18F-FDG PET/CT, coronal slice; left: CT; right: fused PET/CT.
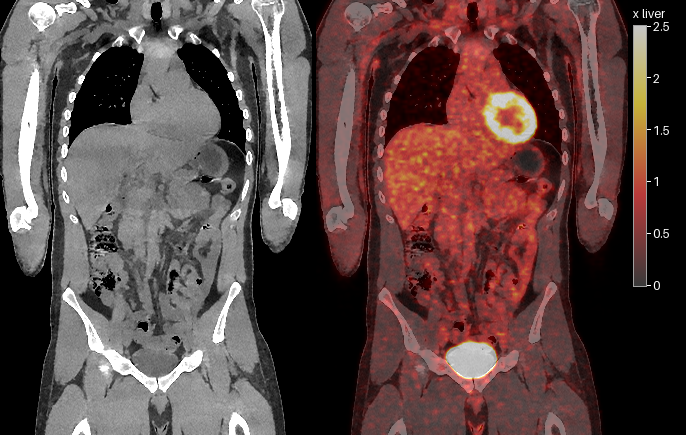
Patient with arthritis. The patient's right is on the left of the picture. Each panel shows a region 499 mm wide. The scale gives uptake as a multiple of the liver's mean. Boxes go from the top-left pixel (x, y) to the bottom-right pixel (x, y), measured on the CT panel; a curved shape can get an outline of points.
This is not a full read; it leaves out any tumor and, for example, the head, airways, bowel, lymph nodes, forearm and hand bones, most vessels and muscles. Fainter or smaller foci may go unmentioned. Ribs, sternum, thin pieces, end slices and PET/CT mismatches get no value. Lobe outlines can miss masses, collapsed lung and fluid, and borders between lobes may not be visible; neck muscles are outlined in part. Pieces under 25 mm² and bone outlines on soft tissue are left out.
The plane lies in the middle of the trunk.
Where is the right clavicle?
At (129, 26) to (143, 41) and (75, 0) to (89, 5).
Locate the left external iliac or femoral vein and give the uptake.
At (183, 334) to (191, 349); about 0.8 x liver.
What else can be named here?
Lower lobe of the right lung: (68, 111) to (106, 143); about 0.2 x liver
Left scapula: (235, 0) to (242, 1)
Left external iliac artery: (185, 325) to (189, 334)
Right gluteus medius: (54, 312) to (73, 368); about 0.3 x liver
Right gluteus minimus: (68, 306) to (84, 353); about 0.2 x liver
Left gluteus minimus: (225, 306) to (239, 358); about 0.2 x liver
Right iliopsoas muscle: (83, 297) to (123, 349) and (87, 379) to (103, 405); about 0.2 x liver
Left lobe of the thyroid: (161, 0) to (170, 18); about 0.7 x liver
Middle lobe of the right lung: (73, 81) to (134, 123); about 0.2 x liver
Right ventricle: outline (171, 79) (189, 81) (189, 86) (174, 93) (168, 105) (170, 123) (177, 134) (164, 135) (155, 130) (160, 123) (157, 100) (159, 97) (170, 96) (173, 93); about 0.9 x liver
Left ventricle: (180, 94) to (215, 134); about 1.5 x liver
Right external iliac artery: (122, 320) to (126, 326)
Right lobe of the thyroid: (142, 0) to (151, 19)
Left femur: (229, 411) to (249, 434); about 0.2 x liver
Right iliac bone, acetabulum and pubis: outline (65, 287) (69, 287) (73, 291) (79, 308) (90, 321) (103, 349) (112, 349) (118, 352) (119, 355) (128, 359) (142, 374) (154, 377) (156, 388) (153, 391) (149, 390) (132, 374) (119, 373) (113, 369) (112, 364) (104, 354) (90, 348) (81, 316) (72, 305) (63, 299); about 0.4 x liver
Aorta: (147, 55) to (167, 91) and (147, 210) to (157, 250); about 0.8 x liver
Right humerus: (18, 66) to (38, 223) and (28, 1) to (55, 30); about 0.2 x liver
Left iliac bone: outline (234, 281) (239, 284) (239, 289) (229, 302) (226, 310) (223, 339) (216, 343) (213, 340) (213, 332) (229, 295) (229, 289); about 0.3 x liver
Stomach with its contents: (190, 141) to (228, 176); about 0.2 x liver
Left humerus: outline (252, 0) (282, 0) (284, 2) (284, 10) (282, 11) (277, 31) (279, 32) (282, 95) (284, 96) (288, 122) (290, 148) (284, 175) (282, 176) (279, 196) (281, 204) (274, 208) (269, 204) (269, 197) (278, 180) (278, 152) (271, 119) (271, 101) (269, 100) (268, 74) (266, 73) (266, 36) (264, 35) (262, 21) (257, 11) (252, 8); about 0.2 x liver
Right external iliac vein: (122, 327) to (131, 345); about 0.7 x liver
Pulmonary artery: (169, 67) to (187, 80); about 0.9 x liver
Bladder: (132, 347) to (177, 373); peak above the display maximum of 2.5 x liver
Right atrium: (129, 81) to (159, 129); about 0.8 x liver
Right femur: (72, 416) to (90, 434) and (99, 360) to (108, 373); about 0.2 x liver
Left acetabulum and pubis: outline (196, 350) (201, 351) (199, 363) (193, 369) (182, 370) (164, 391) (161, 390) (158, 377) (168, 374) (185, 356) (192, 355); about 0.5 x liver
Left clavicle: (169, 25) to (181, 38)
Pancreas: (128, 169) to (196, 204); about 0.7 x liver
Liver: (66, 125) to (196, 228); mean uptake on this slice 1.0 times the whole liver's mean
Left iliopsoas muscle: (190, 291) to (226, 356) and (209, 361) to (228, 400); about 0.3 x liver
Right iliac artery: (145, 256) to (154, 280)
Upper lobe of the right lung: (83, 45) to (142, 84); about 0.2 x liver
Heart muscle: outline (188, 87) (203, 90) (217, 106) (220, 117) (219, 128) (215, 134) (206, 139) (194, 139) (179, 134) (171, 123) (169, 105) (172, 97) (178, 91); above the display maximum of 2.5 x liver
Lower lobe of the left lung: (229, 137) to (244, 150)
Upper lobe of the left lung: (178, 42) to (245, 140); about 0.2 x liver
Left gluteus medius: (230, 299) to (253, 353); about 0.2 x liver
IVC: (133, 232) to (143, 253) and (133, 206) to (140, 225)
Right scapula: (54, 0) to (75, 16); about 0.3 x liver
Left ribs: (190, 34) to (199, 41) and (213, 49) to (218, 55) and (228, 71) to (232, 79) and (236, 90) to (241, 99) and (243, 110) to (248, 118) and (246, 129) to (250, 139) and (247, 151) to (251, 163) and (242, 179) to (248, 198) and (230, 209) to (240, 218)
Right ribs: (112, 36) to (123, 44) and (92, 52) to (99, 59) and (77, 75) to (83, 83) and (69, 92) to (75, 100) and (65, 110) to (69, 119) and (63, 126) to (67, 135) and (62, 144) to (67, 156) and (61, 167) to (65, 180) and (63, 191) to (67, 201) and (69, 215) to (76, 221)